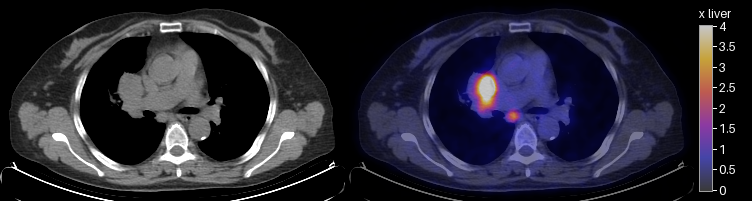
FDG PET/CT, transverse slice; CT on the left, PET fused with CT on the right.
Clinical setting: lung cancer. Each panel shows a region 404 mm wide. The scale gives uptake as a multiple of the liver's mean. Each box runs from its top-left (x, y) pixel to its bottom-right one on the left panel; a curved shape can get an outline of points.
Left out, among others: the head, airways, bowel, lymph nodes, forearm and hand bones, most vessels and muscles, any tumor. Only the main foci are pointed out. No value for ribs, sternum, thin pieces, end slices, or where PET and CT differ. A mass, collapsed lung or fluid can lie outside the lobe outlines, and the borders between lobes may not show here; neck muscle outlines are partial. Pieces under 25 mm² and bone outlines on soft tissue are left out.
Chest.
Anatomy and uptake:
Left lower lobe: (199, 119) to (262, 160); mean uptake 0.3 times the liver's
Right lower lobe: (90, 118) to (164, 164); mean uptake 0.4 times the liver's
Right middle lobe: (98, 64) to (126, 95)
Left upper lobe: (181, 32) to (268, 123); mean uptake 0.2 times the liver's
Right upper lobe: (81, 37) to (148, 135); mean uptake 0.2 times the liver's
Aorta: (153, 55) to (177, 81) and (189, 116) to (209, 140); mean uptake 0.7 times the liver's
Pulmonary artery: (140, 53) to (200, 109) and (202, 112) to (219, 117); mean uptake 0.7 times the liver's
Left deep back muscles: (182, 162) to (207, 176); mean uptake 0.3 times the liver's
Right deep back muscles: (145, 162) to (174, 176); mean uptake 0.4 times the liver's
Left scapula: (246, 132) to (293, 175)
Right scapula: outline (55, 133) (63, 134) (71, 149) (83, 160) (96, 167) (102, 174) (100, 175) (93, 167) (79, 159) (64, 141) (56, 140) (53, 137) (53, 134)
Sternum: (160, 23) to (181, 32)
Vertebrae (parts of two levels): outline (176, 124) (186, 135) (186, 151) (195, 156) (195, 159) (186, 159) (177, 164) (170, 160) (154, 162) (167, 152) (166, 135) and (177, 169) to (180, 175)
Right ribs: (76, 74) to (85, 100) and (75, 117) to (85, 137) and (93, 151) to (124, 170)
Left ribs: (216, 30) to (222, 35) and (256, 61) to (268, 81) and (266, 101) to (274, 123) and (241, 136) to (262, 162)
A focus of increased uptake lies in the chest, right of the midline, next to the pulmonary artery, at (124, 71) to (149, 112); peak above 4 times the liver's mean, the top of the scale. There is a focus of increased uptake in the chest, near the midline, next to the pulmonary artery and the right lower lobe (peak uptake 2.8 times the liver's mean), at (158, 112) to (170, 121).